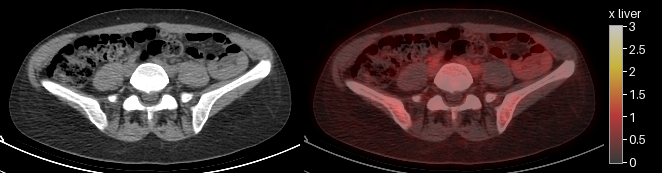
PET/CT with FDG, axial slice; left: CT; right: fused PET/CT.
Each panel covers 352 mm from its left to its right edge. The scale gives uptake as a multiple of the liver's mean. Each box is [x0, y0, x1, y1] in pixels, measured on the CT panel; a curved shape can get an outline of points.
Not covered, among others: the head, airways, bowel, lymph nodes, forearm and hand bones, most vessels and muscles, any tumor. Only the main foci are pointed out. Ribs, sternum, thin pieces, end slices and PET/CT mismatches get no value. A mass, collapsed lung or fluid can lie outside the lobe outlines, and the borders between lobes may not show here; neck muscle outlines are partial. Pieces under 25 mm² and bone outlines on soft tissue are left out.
Pelvis.
Left iliac artery: [172, 65, 176, 70]. The right iliac artery is at [129, 53, 136, 60]. Left iliac vein at [154, 59, 174, 75]. Right iliac vein at [123, 61, 134, 74]. Left deep back muscles, [155, 113, 189, 140], mean uptake 0.2 times the liver's. Right deep back muscles [109, 109, 146, 139]: mean uptake 0.3 times the liver's. Left gluteus medius, outline 250,81 256,81 256,84 249,92 218,113 211,114 212,107 219,98, mean uptake 0.2 times the liver's. The right gluteus medius is at [62, 99, 84, 113]. Left psoas, [177, 62, 206, 85], mean uptake 0.3 times the liver's. Left iliacus: [204, 82, 224, 91]. Right psoas [92, 63, 123, 89]: mean uptake 0.3 times the liver's. Left ilium outline 263,60 269,62 268,73 217,98 202,126 195,132 193,110 201,97 239,79: mean uptake 0.7 times the liver's. Right ilium outline 43,81 52,82 94,100 105,117 106,125 100,129 79,104 51,92 43,85: mean uptake 0.8 times the liver's. The sacrum is at [181, 94, 191, 101] and [108, 96, 116, 101] and [166, 96, 174, 102]. Vertebra [130, 63, 167, 91] and outline 163,100 166,100 171,107 155,110 150,117 148,116 148,111 145,109 129,108 134,101 143,107 155,107: mean uptake 0.7 times the liver's.